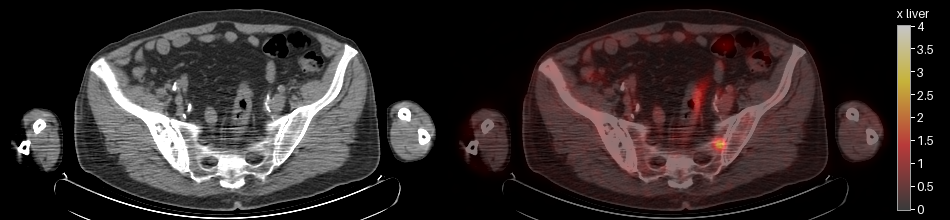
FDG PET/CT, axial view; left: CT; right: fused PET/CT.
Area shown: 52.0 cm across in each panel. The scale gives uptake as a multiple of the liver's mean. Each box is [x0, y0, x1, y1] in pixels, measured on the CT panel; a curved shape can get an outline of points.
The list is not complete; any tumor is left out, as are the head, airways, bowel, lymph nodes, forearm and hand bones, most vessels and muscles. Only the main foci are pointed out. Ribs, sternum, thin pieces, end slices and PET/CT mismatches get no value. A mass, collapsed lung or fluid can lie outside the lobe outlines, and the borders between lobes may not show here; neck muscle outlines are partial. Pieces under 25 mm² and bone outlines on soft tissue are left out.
Pelvis.
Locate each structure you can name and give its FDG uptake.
Left iliac artery: [278, 86, 284, 92]. Right iliac artery: [173, 83, 178, 90]. Left iliac vein: [270, 93, 285, 109]. Right iliac vein: [175, 95, 182, 105]. The left paraspinal muscles are at [251, 184, 256, 188]. Right paraspinal muscles at [201, 181, 218, 191]. The left gluteus maximus is at [270, 130, 351, 189], about 0.2 x liver. Right gluteus maximus, [108, 142, 194, 193], about 0.2 x liver. The left gluteus medius is at outline 357,69 361,70 365,80 363,99 357,114 345,125 309,140 308,136 323,116 347,96, about 0.3 x liver. Right gluteus medius, [88, 88, 153, 145], about 0.3 x liver. The left gluteus minimus is at outline 349,67 352,69 352,75 344,96 331,108 321,112 339,93 344,75. Right gluteus minimus: outline 101,85 113,100 134,118 128,117 112,106 104,96. The left iliopsoas muscle is at [287, 56, 339, 106], about 0.3 x liver. Right iliopsoas muscle, [118, 78, 169, 112], about 0.3 x liver. Left iliac bone outline 346,46 356,53 346,65 338,93 311,117 292,151 280,164 276,164 275,148 286,123 285,117 326,94 334,82: about 0.5 x liver. The right iliac bone is at outline 100,59 106,63 117,87 126,98 169,120 168,124 183,151 182,167 175,168 169,162 147,124 122,107 106,83 91,70 92,65, about 0.4 x liver. Sacrum, outline 281,118 285,122 274,146 275,164 263,179 252,173 245,173 243,184 238,187 223,186 219,175 199,182 192,178 185,169 184,149 179,135 171,125 171,121 176,120 195,126 198,128 196,142 199,145 223,155 238,155 247,164 256,166 263,161 264,156 260,151 250,148 263,142 269,135 269,123, about 0.4 x liver.